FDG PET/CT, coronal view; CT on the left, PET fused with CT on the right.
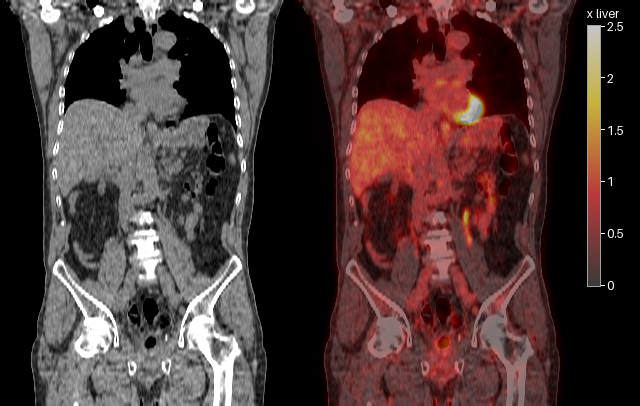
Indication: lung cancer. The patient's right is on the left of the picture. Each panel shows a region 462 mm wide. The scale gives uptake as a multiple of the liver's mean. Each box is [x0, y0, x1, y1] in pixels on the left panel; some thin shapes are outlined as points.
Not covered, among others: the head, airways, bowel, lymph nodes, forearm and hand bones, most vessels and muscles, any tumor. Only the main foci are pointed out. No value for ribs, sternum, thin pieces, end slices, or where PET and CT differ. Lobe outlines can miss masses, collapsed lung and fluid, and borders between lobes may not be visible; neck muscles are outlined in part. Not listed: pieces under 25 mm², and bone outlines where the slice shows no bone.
The plane lies in the middle of the trunk.
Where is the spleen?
At [229, 153, 235, 165].
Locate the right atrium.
At [136, 106, 141, 108].
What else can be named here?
Right iliac artery: [113, 294, 120, 311]
Left iliopsoas: outline 162,225 167,225 177,239 180,240 180,243 186,247 195,278 200,278 201,275 207,275 208,278 212,278 225,262 226,268 219,280 212,283 207,289 203,289 202,293 199,293 194,299 185,299 182,296 176,281 169,271 162,246; mean uptake 0.2 times the liver's
Left inferior pubic (ischiopubic) ramus: [161, 359, 170, 374]
Stomach: [159, 116, 209, 149]; mean uptake 0.8 times the liver's
Left lower lobe: [192, 91, 235, 127]; mean uptake 0.2 times the liver's
Vertebrae (parts of four levels): [135, 0, 164, 8] and [143, 6, 154, 18] and [136, 240, 155, 258] and [143, 259, 160, 277]
Left iliac artery: [179, 306, 183, 311] and [177, 294, 180, 302]
Pulmonary artery: [126, 59, 174, 83]; mean uptake 0.7 times the liver's
Right iliopsoas: [72, 240, 124, 308] and [81, 362, 90, 374]; mean uptake 0.3 times the liver's
Left atrium: [132, 81, 176, 115]; mean uptake 0.8 times the liver's
Aorta: [135, 141, 158, 202] and [157, 31, 175, 49]; mean uptake 0.7 times the liver's
Left upper lobe: [159, 12, 232, 102]; mean uptake 0.2 times the liver's
Liver: [57, 100, 144, 196]; here 1.0 times the whole liver's mean
Right gluteus medius: [43, 287, 63, 333]; mean uptake 0.3 times the liver's
Left humerus: [236, 0, 253, 15]; mean uptake 0.2 times the liver's
Right lower lobe: [65, 91, 125, 108]
Inferior vena cava: [119, 150, 134, 227] and [123, 103, 146, 127]; mean uptake 0.7 times the liver's
Right iliac vein: [119, 265, 138, 311]; mean uptake 0.7 times the liver's
Left gluteus medius: [230, 275, 249, 327]; mean uptake 0.3 times the liver's
Pancreas: [165, 156, 183, 174]; mean uptake 0.6 times the liver's
Right upper lobe: [65, 19, 144, 96]; mean uptake 0.2 times the liver's
Left iliac vein: [157, 265, 178, 308]; mean uptake 0.7 times the liver's
Right inferior pubic (ischiopubic) ramus: [128, 362, 135, 374]
Portal and splenic vein: [162, 156, 169, 161]
Right femur: [74, 325, 110, 358] and [73, 400, 78, 405]; mean uptake 0.2 times the liver's
Myocardium: [170, 100, 184, 118]; peak above 2.5 times the liver's mean, the top of the scale
Left adrenal gland: [160, 169, 171, 180]
Left femur: [187, 322, 238, 405]; mean uptake 0.2 times the liver's
Right gluteus minimus: [59, 281, 77, 333]; mean uptake 0.3 times the liver's
Right ribs: [100, 19, 111, 27] and [80, 34, 88, 43] and [69, 53, 73, 58] and [64, 69, 68, 77] and [59, 87, 64, 96] and [59, 103, 63, 115] and [58, 122, 62, 133] and [53, 144, 58, 155] and [53, 169, 56, 177] and [56, 197, 60, 205]
Left ribs: [184, 12, 197, 21] and [211, 28, 218, 36] and [225, 47, 229, 52] and [230, 59, 233, 68] and [231, 78, 235, 90] and [234, 97, 238, 108] and [236, 116, 240, 127] and [237, 134, 242, 146] and [241, 159, 245, 171] and [236, 194, 240, 205]
Right clavicle: [94, 6, 102, 15]
Left gluteus minimus: [216, 284, 231, 330]; mean uptake 0.2 times the liver's
Left clavicle: [193, 3, 201, 11]
Right ilium and acetabulum: outline 59,259 63,262 71,280 82,290 85,290 86,294 89,294 94,300 102,303 106,309 109,309 118,334 118,346 114,346 114,337 106,333 102,327 86,327 84,324 85,315 75,297 72,296 71,290 54,274 54,265; mean uptake 0.4 times the liver's
Right middle lobe: [95, 84, 125, 93]
Right humerus: [40, 0, 59, 24]; mean uptake 0.2 times the liver's
Left ilium and acetabulum: outline 232,256 236,256 239,259 240,268 222,287 221,293 218,294 213,303 213,324 198,324 189,333 184,334 183,346 179,346 181,325 189,303 199,294 202,294 203,290 207,290 208,287 211,287 212,284 215,284 216,281 223,277; mean uptake 0.3 times the liver's